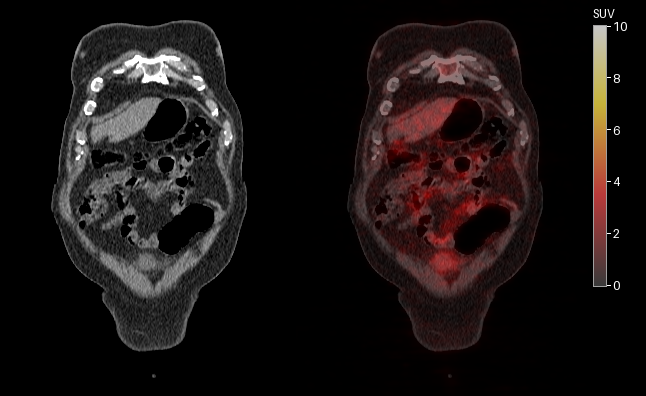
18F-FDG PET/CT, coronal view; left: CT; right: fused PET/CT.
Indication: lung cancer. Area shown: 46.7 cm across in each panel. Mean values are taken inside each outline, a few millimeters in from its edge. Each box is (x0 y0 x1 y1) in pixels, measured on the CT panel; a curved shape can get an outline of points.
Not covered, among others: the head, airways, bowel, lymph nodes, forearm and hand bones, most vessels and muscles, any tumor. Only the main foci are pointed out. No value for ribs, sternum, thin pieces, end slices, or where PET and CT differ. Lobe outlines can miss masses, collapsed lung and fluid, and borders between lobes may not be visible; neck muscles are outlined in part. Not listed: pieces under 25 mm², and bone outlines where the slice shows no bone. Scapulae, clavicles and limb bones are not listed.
The plane lies in the front part of the trunk.
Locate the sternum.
At (139 56 162 82).
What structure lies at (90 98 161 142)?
Liver, SUVmean about 1.9.
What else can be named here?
Left rib: (194 77 200 80) and (199 86 203 89)
Right ribs: (91 79 102 91) and (84 101 95 113)
Stomach: (144 98 188 142); SUVmean about 0.3, well below the liver